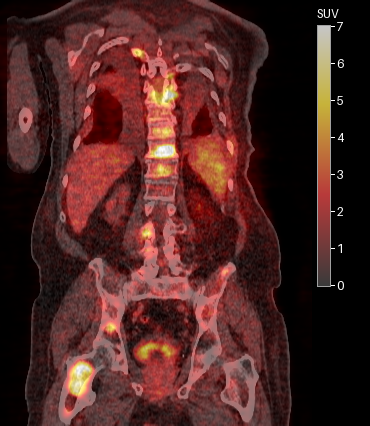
FDG PET/CT, coronal reformat; fused image.
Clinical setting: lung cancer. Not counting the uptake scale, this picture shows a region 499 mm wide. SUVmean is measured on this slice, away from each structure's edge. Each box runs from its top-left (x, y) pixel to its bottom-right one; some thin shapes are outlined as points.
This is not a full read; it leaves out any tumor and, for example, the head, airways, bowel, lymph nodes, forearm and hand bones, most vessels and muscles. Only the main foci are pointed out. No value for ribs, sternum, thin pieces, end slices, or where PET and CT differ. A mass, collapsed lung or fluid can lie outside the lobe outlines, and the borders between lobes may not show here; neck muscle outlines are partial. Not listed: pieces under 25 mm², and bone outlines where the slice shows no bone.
The plane lies in the back part of the trunk.
Anatomy and uptake:
- Bladder: (133, 336) to (179, 363); SUV up to 5.5 here
- Right kidney: (106, 184) to (129, 220); mean SUV 1.6
- Liver: (66, 146) to (133, 232); mean SUV 2.3
- Lower lobe of the left lung: (193, 113) to (210, 136)
- Lower lobe of the right lung: (85, 96) to (119, 144); mean SUV 1.3
- Spleen: (188, 145) to (227, 200); mean SUV 3.4
- Left paraspinal muscles: (163, 38) to (182, 63); mean SUV 1.2
- Right paraspinal muscles: (136, 32) to (156, 57); mean SUV 1.5
- Left gluteus medius: (222, 274) to (259, 350); mean SUV 1.1
- Right gluteus medius: (51, 268) to (93, 357); mean SUV 0.8
- Left gluteus minimus: outline (220, 306) (222, 320) (229, 339) (234, 343) (235, 352) (230, 352) (220, 337) (218, 327); mean SUV 1.0
- Right gluteus minimus: outline (96, 302) (100, 306) (100, 318) (95, 337) (79, 350) (70, 352) (73, 347) (82, 341) (88, 331); mean SUV 1.0
- Left iliacus muscle: (205, 276) to (217, 290)
- Left psoas muscle: (178, 191) to (182, 204)
- Right psoas muscle: (124, 193) to (142, 247); mean SUV 0.9
- Right iliacus muscle: (106, 272) to (114, 288)
- Left iliac bone, acetabulum and ischium: outline (227, 263) (234, 265) (234, 271) (231, 272) (215, 306) (215, 329) (217, 330) (220, 350) (217, 356) (213, 358) (208, 369) (202, 372) (192, 383) (187, 392) (187, 397) (179, 399) (177, 390) (188, 380) (191, 355) (199, 333) (200, 327) (195, 314) (197, 298) (202, 292) (202, 287) (204, 287) (203, 294) (205, 297) (218, 292) (221, 284) (220, 272); mean SUV 1.4
- Right iliac bone and acetabulum: (89, 257) to (126, 374); mean SUV 1.3 away from the focus
- Right ischiopubic ramus and ischium: (132, 383) to (142, 395)
- Sacrum: (124, 272) to (196, 301); mean SUV 1.5
- Left femur: (221, 355) to (257, 421) and (213, 357) to (218, 363); mean SUV 1.0
- Right femur: (58, 343) to (114, 423); mean SUV 1.0 outside the focus
- Right humerus: (19, 107) to (31, 132); mean SUV 1.4
- Left scapula: outline (207, 43) (214, 47) (217, 53) (223, 56) (226, 60) (226, 67) (224, 67) (219, 61) (215, 51) (212, 48) (207, 48)
- Right scapula: outline (98, 28) (101, 28) (102, 35) (100, 37) (95, 33) (89, 35) (83, 48) (76, 56) (72, 67) (70, 67) (68, 61) (69, 51) (80, 49) (85, 36) (91, 30) (97, 30); mean SUV 2.0
- Vertebrae (parts of 14 levels): (158, 39) to (160, 44) and (157, 49) to (160, 57) and (141, 51) to (166, 68) and (173, 54) to (177, 59) and (160, 68) to (174, 78) and (147, 69) to (156, 78) and (163, 81) to (168, 98) and (146, 86) to (156, 102) and (147, 103) to (171, 121) and (147, 122) to (174, 138) and (145, 139) to (177, 157) and (144, 160) to (177, 177) and (143, 180) to (176, 200) and (145, 201) to (153, 215) and (168, 205) to (174, 215) and outline (169, 218) (175, 225) (182, 225) (184, 223) (187, 228) (182, 232) (171, 232) (167, 236) (165, 245) (166, 240) (163, 235) (163, 229) and (140, 221) to (154, 241) and (163, 236) to (178, 260) and (138, 240) to (156, 264) and (169, 253) to (192, 273) and (139, 257) to (157, 273); mean SUV 2.0 outside the foci
- Right ribs: outline (117, 38) (125, 38) (126, 42) (122, 42) (121, 44) (112, 44) (102, 52) (98, 53) (102, 45) (108, 41) (111, 41) (112, 39) and (131, 49) to (139, 55) and (90, 62) to (98, 76) and (141, 64) to (145, 74) and (143, 81) to (147, 93) and (87, 84) to (93, 97) and (84, 107) to (89, 119) and (74, 135) to (79, 149) and (63, 175) to (67, 185) and (60, 212) to (64, 220)
- Left ribs: (174, 64) to (190, 70) and (200, 68) to (212, 82) and (169, 79) to (176, 91) and (211, 92) to (217, 102) and (169, 98) to (174, 108) and (218, 113) to (225, 125) and (227, 141) to (231, 153) and (228, 178) to (231, 189) and (221, 205) to (223, 211)
On PET there is increased uptake at (138, 343) to (156, 357) and (161, 345) to (170, 356), in or next to the bladder (brightest of these: SUV up to 5.5 here).
Focal uptake in the spine, at (151, 145) to (174, 157): peak above the display maximum of SUV 7. Focal uptake in the right femur, at (69, 362) to (91, 395): peak above the display maximum of SUV 7. Focal uptake in the chest, near the midline, next to the spine and a left rib, at (151, 84) to (178, 106): peak above the display maximum of SUV 7. A focus of increased uptake lies in the spine, at (142, 229) to (150, 235); SUV up to 5.7 here. Focal uptake in the spine, at (157, 165) to (170, 175): SUV up to 5.6 here. A focus of increased uptake lies at the edge of the spine, at (160, 128) to (170, 138); SUV up to 5.3 here. Uptake next to a vertebra can come from degenerative change or muscle, though infection, inflammation or a tumor can look alike.